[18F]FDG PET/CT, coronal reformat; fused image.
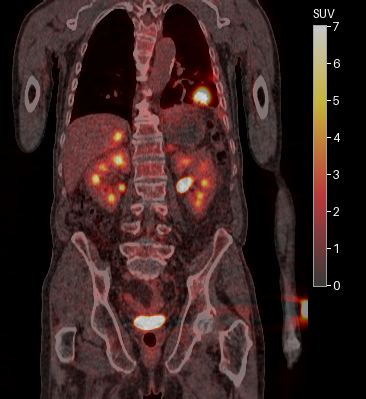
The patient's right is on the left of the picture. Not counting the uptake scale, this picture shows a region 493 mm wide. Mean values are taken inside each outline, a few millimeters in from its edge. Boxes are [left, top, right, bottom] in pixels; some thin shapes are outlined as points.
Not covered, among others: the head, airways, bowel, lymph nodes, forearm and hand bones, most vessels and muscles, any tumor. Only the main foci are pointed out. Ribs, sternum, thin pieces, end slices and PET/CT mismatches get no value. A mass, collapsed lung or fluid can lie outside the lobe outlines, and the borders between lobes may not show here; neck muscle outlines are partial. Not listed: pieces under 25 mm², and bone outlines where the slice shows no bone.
The plane lies in the back part of the trunk.
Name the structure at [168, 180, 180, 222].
Left psoas, SUVmean about 0.6.
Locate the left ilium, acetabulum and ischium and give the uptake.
Outline 220,227 226,230 227,234 230,234 231,243 217,260 207,279 208,301 214,307 214,314 204,324 203,332 197,342 192,345 188,359 177,372 168,372 165,362 177,342 181,320 189,297 187,277 200,272 201,268 211,258 213,254 213,236 215,235 215,230; SUVmean about 0.7.
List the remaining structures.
Right gluteus minimus: [85, 277, 92, 317]
Right psoas: [124, 182, 131, 203]
Right deep back muscles: [128, 0, 142, 5]
Left lower lobe: [160, 41, 216, 108]; SUVmean about 0.6
Right kidney: [85, 148, 129, 211]; SUVmean about 2.7
Right adrenal gland: [124, 137, 126, 141]
Right upper lobe: [81, 9, 133, 70]; SUVmean about 0.2
Right femur: [54, 326, 75, 362]; SUVmean about 0.3
Left femur: [199, 317, 251, 387]; SUVmean about 0.4
Left iliopsoas: [189, 244, 212, 272]; SUVmean about 0.6
Left scapula: outline 203,0 213,0 218,16 226,17 228,19 228,23 218,27 215,9 207,5
Left deep back muscles: [152, 0, 165, 3]
Pancreas: [198, 150, 210, 158]
Right ribs: outline 122,2 125,2 131,10 127,10 126,8 112,8 92,27 100,13 104,13 108,9 114,7 116,4 121,4 and [133, 19, 137, 25] and [81, 43, 86, 55] and [76, 64, 80, 74] and [71, 79, 76, 89] and [68, 94, 73, 106] and [66, 112, 69, 125] and [60, 133, 64, 147] and [58, 165, 61, 175] and [62, 187, 64, 194]
Left upper lobe: [163, 6, 209, 65] and [215, 99, 216, 106]; SUVmean about 0.4
Urinary bladder: [153, 313, 165, 321] and [133, 317, 136, 319]
Right scapula: outline 89,0 96,0 95,5 90,6 89,8 87,6 86,8 82,8 76,17 75,29 70,29 66,22 68,19 73,19 76,16 77,11 81,7 85,6; SUVmean about 0.5
Liver: [62, 114, 125, 192]; SUVmean about 1.0
Spleen: [167, 107, 194, 115]; SUVmean about 1.3
Aorta: [149, 37, 174, 91]; SUVmean about 0.9
Left kidney: [171, 154, 216, 213]; SUVmean about 2.0
Sacrum: [128, 266, 158, 280]
Left adrenal gland: [168, 144, 174, 149]
Left ribs: [164, 4, 170, 12] and [157, 19, 160, 29] and [199, 21, 206, 35] and [209, 47, 214, 61] and [213, 67, 217, 78] and [217, 82, 222, 93] and [220, 97, 225, 110] and [223, 116, 227, 128] and [230, 140, 233, 153] and [232, 165, 235, 175]
Right gluteus medius: [52, 245, 83, 325]; SUVmean about 0.4
Left gluteus minimus: [208, 268, 228, 317]; SUVmean about 0.6
Left gluteus medius: [220, 247, 247, 314]; SUVmean about 0.5
Right humerus: [24, 77, 39, 111]; SUVmean about 0.3
Vertebrae (parts of 16 levels): [142, 0, 155, 6] and [128, 2, 145, 16] and [151, 4, 162, 16] and [136, 21, 156, 38] and [134, 37, 155, 51] and [133, 52, 151, 65] and [137, 66, 147, 78] and [140, 79, 144, 80] and [147, 92, 150, 95] and [140, 101, 146, 104] and [135, 107, 156, 119] and [133, 120, 161, 138] and [132, 139, 163, 158] and [133, 161, 166, 181] and [135, 182, 165, 199] and [151, 202, 167, 214] and [130, 204, 142, 214] and [121, 221, 139, 233] and [156, 223, 169, 233] and [119, 242, 173, 263]; SUVmean about 1.2
Right lower lobe: [70, 49, 135, 123]; SUVmean about 0.3
Left humerus: [253, 77, 267, 119]; SUVmean about 0.2
Right iliacus: [95, 251, 99, 263]
Stomach: [165, 112, 203, 147]; SUVmean about 0.6
Right hip bone: outline 77,230 83,232 87,240 90,258 94,265 100,270 105,270 106,268 106,274 108,275 106,302 118,326 123,347 127,355 135,362 133,370 128,374 116,370 112,366 107,357 105,341 91,327 93,281 91,280 91,272 79,249 71,241 72,234; SUVmean about 0.7
On PET there is increased uptake at [134, 315, 164, 329], in or next to the urinary bladder (peak over SUV 7, where the scale ends). On PET there is increased uptake at [176, 178, 191, 192], [196, 193, 201, 203] and [201, 180, 206, 184], in or next to the left kidney (brightest of these: peak over SUV 7, where the scale ends). Increased uptake in or close to the right kidney lies at [92, 174, 98, 183], [108, 195, 113, 201] and [113, 155, 122, 164]; brightest of these: peak over SUV 7, where the scale ends.
A focus of increased uptake lies at the level of the pelvis, 26 cm left of the midline, at [301, 300, 307, 317]; peak over SUV 7, where the scale ends. There is a focus of increased uptake in the left lung field, in or next to the left lower lobe (peak over SUV 7, where the scale ends), at [192, 86, 211, 104]. There is a focus of increased uptake in the left lung field, in or next to the left lower lobe (peak SUV 2.8 in this picture), at [210, 77, 213, 80].
There is also increased uptake at [114, 133, 120, 139] (peak SUV 6.5 in this picture).